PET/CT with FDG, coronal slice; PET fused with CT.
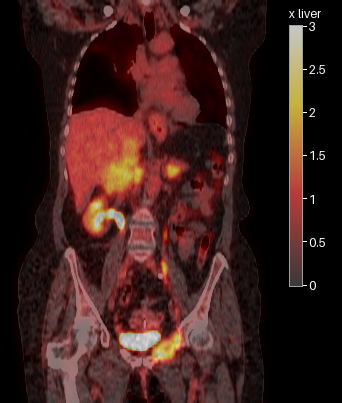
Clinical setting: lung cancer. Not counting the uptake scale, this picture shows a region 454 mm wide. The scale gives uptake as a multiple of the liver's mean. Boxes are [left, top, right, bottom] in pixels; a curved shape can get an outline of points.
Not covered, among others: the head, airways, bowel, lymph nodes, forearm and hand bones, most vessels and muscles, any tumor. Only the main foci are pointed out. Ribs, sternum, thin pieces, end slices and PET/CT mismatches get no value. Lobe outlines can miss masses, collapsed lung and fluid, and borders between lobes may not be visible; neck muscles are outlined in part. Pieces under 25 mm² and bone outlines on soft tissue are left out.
The plane lies in the middle of the trunk.
[{"structure": "urinary bladder", "location": "[122, 334, 157, 349]", "uptake": "peak over 3 x liver, where the scale ends"}, {"structure": "right kidney", "location": "[83, 197, 111, 236]", "uptake": "mean uptake 1.9 times the liver's"}, {"structure": "liver", "location": "[66, 106, 145, 211]", "uptake": "here 1.0 times the whole liver's mean"}, {"structure": "left lower lobe", "location": "[198, 109, 224, 124]"}, {"structure": "right lower lobe", "location": "outline 129,97 134,97 135,103 135,108 134,111 131,112 131,115 123,115 122,111 118,111 117,108 111,108 110,105 100,105 100,103 107,103 108,100 110,100 114,106 121,106 122,111 126,112 127,109 124,108 124,106 132,102"}, {"structure": "right middle lobe", "location": "[113, 69, 134, 96]", "uptake": "mean uptake 0.4 times the liver's"}, {"structure": "left upper lobe", "location": "[171, 25, 224, 108] and [220, 106, 225, 115]", "uptake": "mean uptake 0.3 times the liver's"}, {"structure": "right upper lobe", "location": "[87, 25, 141, 71]", "uptake": "mean uptake 0.3 times the liver's"}, {"structure": "pancreas", "location": "[168, 159, 188, 177]", "uptake": "mean uptake 0.9 times the liver's away from the focus"}, {"structure": "stomach", "location": "[154, 128, 165, 143]"}, {"structure": "myocardium", "location": "[170, 91, 199, 124]"}, {"structure": "left atrium", "location": "[143, 78, 178, 108]", "uptake": "mean uptake 0.8 times the liver's"}, {"structure": "right atrium", "location": "[142, 103, 145, 105]"}, {"structure": "left ventricle", "location": "[171, 97, 190, 115]", "uptake": "mean uptake 0.7 times the liver's"}, {"structure": "aorta", "location": "[146, 166, 160, 199] and [149, 34, 173, 52]", "uptake": "mean uptake 0.8 times the liver's"}, {"structure": "left iliac artery", "location": "[155, 269, 165, 277] and [173, 297, 177, 308]"}, {"structure": "right iliac artery", "location": "[116, 266, 124, 286]"}, {"structure": "left iliac vein", "location": "[145, 256, 155, 271]"}, {"structure": "left external iliac vein", "location": "[171, 309, 179, 321]"}, {"structure": "right iliac vein", "location": "[124, 253, 131, 268] and [108, 297, 113, 311]"}, {"structure": "inferior vena cava", "location": "[132, 103, 148, 133] and [128, 172, 140, 196]"}, {"structure": "pulmonary artery", "location": "[146, 56, 176, 74]", "uptake": "mean uptake 0.8 times the liver's"}, {"structure": "left gluteus medius", "location": "[220, 272, 238, 336]", "uptake": "mean uptake 0.2 times the liver's"}, {"structure": "right gluteus medius", "location": "[44, 259, 68, 343]", "uptake": "mean uptake 0.3 times the liver's"}, {"structure": "left gluteus minimus", "location": "[211, 287, 225, 340]", "uptake": "mean uptake 0.2 times the liver's"}, {"structure": "right gluteus minimus", "location": "outline 70,281 74,284 75,291 73,318 62,336 59,337 59,340 54,340 60,330 64,312 67,308 67,287", "uptake": "mean uptake 0.3 times the liver's"}, {"structure": "left iliopsoas", "location": "outline 165,253 170,256 174,265 180,269 186,284 186,293 189,297 199,290 208,272 208,280 204,290 189,315 182,315 174,299 168,277 and [198, 353, 211, 371]", "uptake": "mean uptake 0.2 times the liver's"}, {"structure": "right iliopsoas", "location": "outline 122,225 125,225 125,233 120,268 112,290 107,299 104,300 101,311 97,311 81,283 79,269 82,269 82,274 85,275 90,284 93,284 94,287 101,286 108,250 113,243 113,237 116,236 and [78, 359, 85, 374]", "uptake": "mean uptake 0.3 times the liver's"}, {"structure": "left ilium and acetabulum", "location": "outline 214,256 224,256 227,268 222,269 213,284 206,324 204,327 195,327 191,336 188,337 188,343 176,349 173,346 175,334 179,325 191,315 195,306 198,305 212,271", "uptake": "mean uptake 0.4 times the liver's"}, {"structure": "left pubic bone", "location": "[143, 356, 157, 368]"}, {"structure": "right ilium and acetabulum", "location": "outline 69,247 74,250 77,274 83,290 90,302 93,303 100,321 109,334 109,346 102,346 98,334 94,333 93,330 89,330 88,327 76,327 75,284 70,271 70,262 64,255", "uptake": "mean uptake 0.5 times the liver's"}, {"structure": "right pubic bone", "location": "[120, 350, 140, 368]"}, {"structure": "left clavicle", "location": "[181, 6, 188, 15]"}, {"structure": "right clavicle", "location": "[104, 6, 111, 15]"}, {"structure": "left femur", "location": "[190, 328, 212, 349]", "uptake": "mean uptake 0.2 times the liver's"}, {"structure": "right femur", "location": "[47, 325, 96, 402]", "uptake": "mean uptake 0.3 times the liver's"}, {"structure": "vertebrae (parts of four levels)", "location": "[142, 0, 150, 2] and [132, 209, 152, 221] and [128, 225, 154, 246] and [130, 250, 151, 258]", "uptake": "mean uptake 0.7 times the liver's"}, {"structure": "right ribs", "location": "[107, 22, 115, 30] and [91, 34, 96, 40] and [81, 47, 85, 55] and [75, 62, 78, 71] and [72, 78, 75, 83] and [69, 91, 72, 99] and [68, 106, 71, 115] and [64, 125, 68, 136] and [61, 147, 63, 155] and [64, 172, 66, 177]"}, {"structure": "left ribs", "location": "[181, 25, 189, 30] and [199, 37, 205, 43] and [212, 53, 215, 61] and [218, 69, 222, 74] and [223, 81, 226, 90] and [225, 97, 230, 105] and [227, 116, 230, 124] and [228, 134, 231, 143] and [228, 153, 232, 161] and [225, 175, 227, 183]"}]
Increased uptake in or close to the right kidney lies at [91, 203, 100, 208] and [92, 209, 123, 230]; brightest of these: peak over 3 x liver, where the scale ends.
There is a focus of increased uptake at the edge of the inferior vena cava (peak uptake 2.3 times the liver's mean), at [135, 169, 140, 180]. There is a focus of increased uptake in the pancreas (peak uptake 2.1 times the liver's mean), at [169, 169, 176, 174].
There is also increased uptake at [163, 262, 164, 271] (peak uptake 2.3 times the liver's mean), outside the named organs. Uptake is also increased at [153, 334, 180, 358] and [111, 166, 130, 183] (brightest of these: peak uptake 2.9 times the liver's mean).